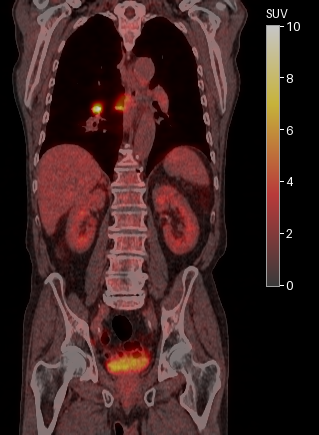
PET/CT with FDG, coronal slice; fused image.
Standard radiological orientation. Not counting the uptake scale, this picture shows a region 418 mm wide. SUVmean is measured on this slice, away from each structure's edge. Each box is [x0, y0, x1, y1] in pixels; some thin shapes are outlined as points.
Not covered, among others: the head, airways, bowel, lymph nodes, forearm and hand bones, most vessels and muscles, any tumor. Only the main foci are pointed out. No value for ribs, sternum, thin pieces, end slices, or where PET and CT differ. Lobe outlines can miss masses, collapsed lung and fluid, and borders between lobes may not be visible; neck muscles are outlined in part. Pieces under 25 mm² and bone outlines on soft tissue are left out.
The plane lies in the middle of the trunk.
Right adrenal gland: [100, 178, 105, 185]. The urinary bladder is at [107, 358, 147, 374], peak SUV 6.9 in this picture. Left kidney [151, 186, 198, 254]: SUVmean 2.4. Right kidney [66, 189, 104, 252]: SUVmean 2.5. Liver, [36, 144, 100, 235], SUVmean 2.2. Left lower lobe [146, 101, 209, 173] and [149, 81, 157, 87]: SUVmean 0.4. Right lower lobe [40, 86, 122, 177]: SUVmean 0.6. The left upper lobe is at [132, 17, 199, 104], SUVmean 0.3. The right upper lobe is at [50, 15, 121, 111], SUVmean 0.4. Spleen [163, 146, 208, 183]: SUVmean 2.0. Aorta [134, 114, 154, 158] and [134, 58, 154, 83]: SUVmean 1.5. The left iliac vein is at [146, 307, 156, 327]. Right iliac vein, [90, 306, 104, 335], SUVmean 1.6. Pulmonary artery, [151, 88, 168, 110], SUVmean 2.6. Left gluteus medius, [191, 277, 216, 355], SUVmean 0.9. Right gluteus medius [29, 285, 54, 363]: SUVmean 0.8. Left gluteus minimus [184, 309, 204, 357]: SUVmean 0.8. The right gluteus minimus is at outline 55,307 59,307 62,313 64,335 58,350 47,359 41,359 41,356 48,350 55,333, SUVmean 0.8. The left psoas is at [146, 212, 165, 293], SUVmean 0.8. Left iliacus, [165, 281, 183, 308], SUVmean 1.0. Right psoas [85, 212, 108, 299]: SUVmean 0.9. Right iliopsoas [68, 294, 87, 318]: SUVmean 0.8. Left ilium and acetabulum, [158, 266, 197, 380], SUVmean 0.8. Left inferior pubic (ischiopubic) ramus and ischium, [143, 388, 154, 406], SUVmean 0.5. Right ilium and acetabulum outline 52,272 56,272 60,276 63,297 70,310 76,317 87,324 87,336 89,337 89,344 97,371 95,381 89,378 87,380 82,378 82,375 87,370 87,363 84,363 77,355 63,353 61,350 61,345 66,336 65,321 51,285 45,282 46,277: SUVmean 0.8. Right inferior pubic (ischiopubic) ramus and ischium, [102, 390, 113, 406], SUVmean 0.7. The sacrum is at [104, 296, 143, 308], SUVmean 1.4. Left clavicle, [179, 0, 200, 10], SUVmean 0.8. The right clavicle is at [65, 0, 79, 6], SUVmean 0.9. The left femur is at [169, 349, 220, 432], SUVmean 0.4. Right femur, [30, 352, 85, 434], SUVmean 0.4. Left humerus: [215, 0, 225, 12]. Right humerus, [32, 0, 47, 12], SUVmean 0.3. Left scapula outline 193,4 206,7 209,11 214,11 219,17 214,40 220,52 225,77 226,91 223,111 221,110 215,77 213,76 206,36 200,24 188,16 188,9 and [220, 0, 235, 10]: SUVmean 0.9. Right scapula outline 62,0 69,4 70,12 57,22 51,32 40,66 37,83 31,92 29,104 26,106 24,96 27,73 40,31 37,17 39,13 45,11 49,6 56,6: SUVmean 0.8. The vertebrae (parts of 11 levels) are at [115, 2, 145, 10] and [114, 9, 144, 33] and [121, 34, 137, 46] and [126, 47, 131, 50] and [120, 150, 129, 153] and [118, 156, 134, 164] and [111, 167, 143, 185] and [111, 187, 145, 207] and [108, 212, 145, 230] and [108, 234, 145, 254] and [105, 255, 145, 276] and [105, 276, 145, 295], SUVmean 1.7. The right ribs are at [104, 11, 115, 18] and [73, 17, 85, 27] and [59, 41, 63, 51] and [53, 60, 58, 70] and [48, 79, 54, 87] and [45, 94, 51, 104] and [43, 112, 48, 123] and [38, 131, 44, 143] and [34, 152, 37, 164] and [32, 180, 36, 192] and [35, 216, 39, 224]. Left ribs: [143, 15, 153, 20] and [175, 24, 186, 33] and [193, 49, 197, 57] and [198, 66, 201, 76] and [198, 81, 203, 91] and [201, 96, 206, 106] and [203, 112, 209, 125] and [207, 133, 211, 145] and [210, 152, 214, 162] and [214, 176, 217, 188] and [210, 212, 213, 220].
Increased uptake in or close to the right kidney lies at [80, 238, 83, 239]; peak SUV 4.0 in this picture.
Focal uptake in the right lung field, in or next to the right lower lobe, at [91, 101, 103, 115]: peak SUV 9.7 in this picture. Focal uptake in the chest, near the midline, next to the right lower lobe, at [113, 94, 131, 111]: peak SUV 6.3 in this picture.